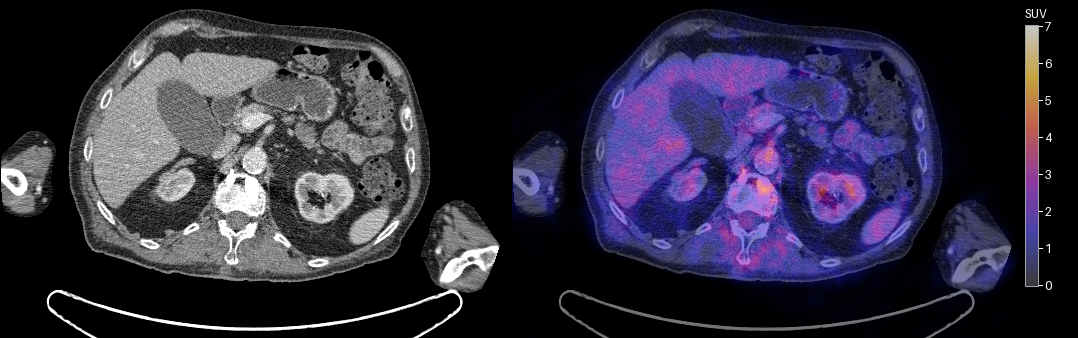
18F-FDG PET/CT, transverse slice; left: CT; right: fused PET/CT.
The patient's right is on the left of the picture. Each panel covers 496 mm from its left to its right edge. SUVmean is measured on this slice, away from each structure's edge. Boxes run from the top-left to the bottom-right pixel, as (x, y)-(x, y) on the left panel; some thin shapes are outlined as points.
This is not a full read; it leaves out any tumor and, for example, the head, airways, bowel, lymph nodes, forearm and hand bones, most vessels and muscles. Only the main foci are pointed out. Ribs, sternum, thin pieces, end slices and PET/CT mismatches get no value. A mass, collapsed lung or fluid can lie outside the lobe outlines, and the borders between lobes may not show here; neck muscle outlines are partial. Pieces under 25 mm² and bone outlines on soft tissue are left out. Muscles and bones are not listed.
The slice passes through the abdomen.
The gallbladder is at (158, 81)-(207, 134), SUVmean 1.0, below the liver. Left kidney, (295, 172)-(353, 222), SUVmean 2.5, above the liver. Right kidney (155, 168)-(194, 201): SUVmean 2.2, similar to the liver. Liver, outline (163, 52) (170, 52) (180, 61) (194, 52) (245, 55) (274, 61) (277, 68) (267, 77) (230, 96) (201, 96) (179, 80) (166, 80) (158, 85) (157, 110) (176, 137) (179, 151) (134, 188) (122, 204) (111, 207) (104, 201) (95, 182) (95, 132) (115, 95), SUVmean 2.0. Pancreas at (235, 103)-(268, 124) and (303, 138)-(320, 151). Spleen, (349, 208)-(388, 244), SUVmean 2.4, above the liver. Stomach (252, 68)-(336, 121): SUVmean 1.1, below the liver. The aorta is at (243, 148)-(267, 173), SUVmean 2.9, above the liver. The inferior vena cava is at (212, 132)-(239, 157), SUVmean 1.7, similar to the liver. Portal and splenic vein, (240, 112)-(270, 130), SUVmean 2.0, similar to the liver.
Further areas of uptake in the abdomen or pelvis: (249, 187)-(255, 191); peak SUV 4.7 in this picture.